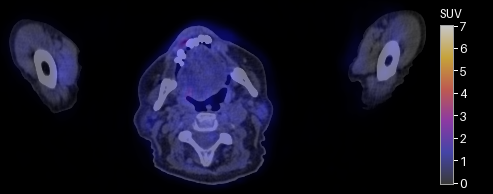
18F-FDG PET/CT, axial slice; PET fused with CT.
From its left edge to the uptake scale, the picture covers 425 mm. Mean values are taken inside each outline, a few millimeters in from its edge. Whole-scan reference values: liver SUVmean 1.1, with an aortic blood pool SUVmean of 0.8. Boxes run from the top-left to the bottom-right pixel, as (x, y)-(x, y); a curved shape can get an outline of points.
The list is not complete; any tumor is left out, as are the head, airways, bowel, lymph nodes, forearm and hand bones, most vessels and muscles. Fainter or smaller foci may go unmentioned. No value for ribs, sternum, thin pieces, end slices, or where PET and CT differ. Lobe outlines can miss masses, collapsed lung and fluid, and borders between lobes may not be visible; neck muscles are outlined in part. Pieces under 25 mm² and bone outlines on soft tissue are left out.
Level of the upper cervical spine.
Anatomy and uptake:
Left humerus: (377, 40)-(399, 80); SUVmean about 0.7
Right humerus: (34, 49)-(56, 88); SUVmean about 0.3
Cervical vertebrae (parts of two levels): (197, 113)-(214, 122) and (211, 121)-(217, 129) and (192, 123)-(203, 129) and (178, 130)-(190, 140) and (221, 133)-(231, 143) and outline (186, 135) (190, 135) (201, 149) (213, 146) (220, 136) (223, 136) (228, 143) (221, 142) (214, 149) (211, 162) (203, 165) (197, 150) (190, 143) (184, 142) (183, 138)